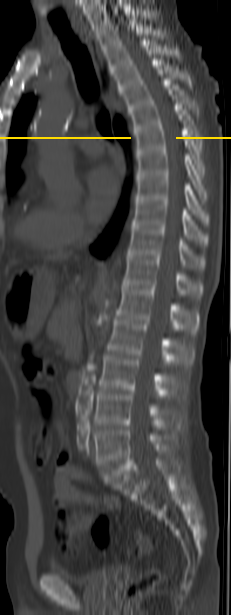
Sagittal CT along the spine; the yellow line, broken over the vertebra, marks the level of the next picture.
The line runs through the body of T7.
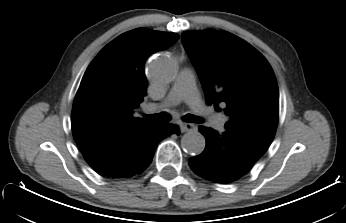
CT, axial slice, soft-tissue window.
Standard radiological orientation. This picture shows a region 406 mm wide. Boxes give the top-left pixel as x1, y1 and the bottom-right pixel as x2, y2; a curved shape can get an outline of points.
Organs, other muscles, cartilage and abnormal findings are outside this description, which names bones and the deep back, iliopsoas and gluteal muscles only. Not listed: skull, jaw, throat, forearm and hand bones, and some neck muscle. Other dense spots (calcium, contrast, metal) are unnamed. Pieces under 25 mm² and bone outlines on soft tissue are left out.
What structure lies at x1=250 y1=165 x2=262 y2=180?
Left rib 6.
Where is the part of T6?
At x1=167 y1=188 x2=171 y2=196.
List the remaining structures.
Right rib 5: x1=64 y1=117 x2=69 y2=133
Left scapula: outline 296,143 303,145 304,148 290,154 280,172 266,181 252,194 252,190 259,186 265,179 272,177 279,171 290,149
Left rib 7: x1=215 y1=185 x2=234 y2=192
Left rib 5: x1=268 y1=141 x2=278 y2=156
Right rib 6: x1=68 y1=145 x2=77 y2=158
Sternum: x1=167 y1=18 x2=189 y2=31
Left paraspinal muscles: x1=174 y1=186 x2=201 y2=201
Right rib 7: x1=84 y1=169 x2=104 y2=184
Right scapula: outline 45,142 49,142 55,147 63,158 67,169 92,188 95,191 94,193 68,173 60,157 55,152 41,147
Right paraspinal muscles: x1=134 y1=184 x2=165 y2=201
Right rib 4: x1=69 y1=68 x2=84 y2=98
T7: x1=156 y1=141 x2=181 y2=171 and x1=151 y1=177 x2=194 y2=189
Left rib 4: x1=279 y1=92 x2=285 y2=123